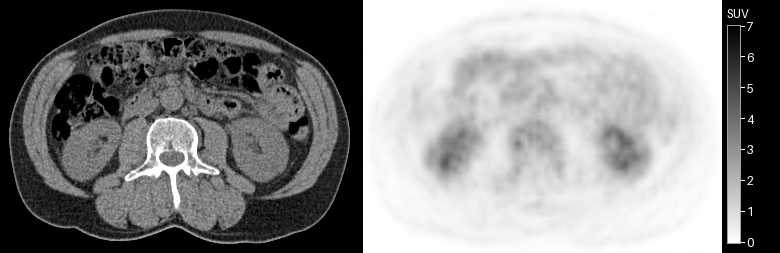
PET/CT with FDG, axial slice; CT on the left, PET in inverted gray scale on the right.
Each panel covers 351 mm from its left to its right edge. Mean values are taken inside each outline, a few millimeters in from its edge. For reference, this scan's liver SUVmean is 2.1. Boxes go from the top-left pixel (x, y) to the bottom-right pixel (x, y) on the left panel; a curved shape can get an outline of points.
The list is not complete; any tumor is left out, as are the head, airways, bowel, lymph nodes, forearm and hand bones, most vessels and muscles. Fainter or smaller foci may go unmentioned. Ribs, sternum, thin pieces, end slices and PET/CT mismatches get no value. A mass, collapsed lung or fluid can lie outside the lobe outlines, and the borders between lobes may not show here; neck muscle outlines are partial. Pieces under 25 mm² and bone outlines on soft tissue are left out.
Abdominal level.
| Structure | Location | Uptake |
|---|---|---|
| left kidney | (233, 119) to (287, 179) | SUVmean 2.8, above the liver |
| right kidney | (62, 119) to (119, 178) | SUVmean 2.9, above the liver |
| aorta | (159, 87) to (183, 110) | SUVmean 1.8, similar to the liver |
| inferior vena cava | (140, 99) to (156, 115) | - |
| left deep back muscles | (182, 177) to (241, 226) | SUVmean 0.6 |
| right deep back muscles | (100, 179) to (170, 224) | SUVmean 0.7 |
| left psoas | (202, 120) to (226, 162) | SUVmean 0.7 |
| right psoas | (119, 120) to (143, 164) | SUVmean 0.7 |
| vertebra | outline (168, 117) (189, 123) (196, 134) (196, 158) (218, 170) (218, 173) (177, 170) (175, 187) (179, 201) (176, 206) (171, 177) (166, 170) (160, 170) (156, 176) (142, 173) (125, 179) (128, 173) (147, 161) (147, 136) (151, 125) (157, 119) | SUVmean 2.3 |
On PET there is increased uptake at (256, 134) to (266, 144), in or next to the left kidney (peak SUV 4.3 in this picture). Increased uptake in or close to the right kidney lies at (79, 155) to (86, 166); peak SUV 4.4 in this picture.